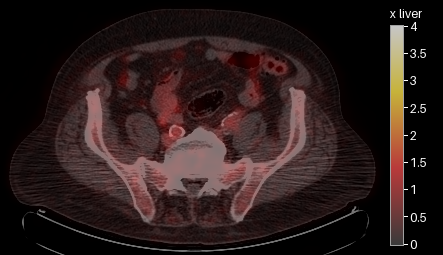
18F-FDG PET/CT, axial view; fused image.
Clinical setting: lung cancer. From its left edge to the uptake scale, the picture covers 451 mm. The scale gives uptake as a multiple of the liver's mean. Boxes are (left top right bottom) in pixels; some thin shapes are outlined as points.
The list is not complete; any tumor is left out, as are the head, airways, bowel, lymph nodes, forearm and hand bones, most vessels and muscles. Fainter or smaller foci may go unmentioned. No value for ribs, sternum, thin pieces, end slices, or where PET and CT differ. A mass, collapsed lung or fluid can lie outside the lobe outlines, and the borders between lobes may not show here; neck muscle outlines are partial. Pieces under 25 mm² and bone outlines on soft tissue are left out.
Pelvis.
Left iliac artery, (221 112 239 134), mean uptake 0.8 times the liver's. Right iliac artery at (169 125 179 135). Left iliac vein at (212 129 223 137). Right iliac vein: (161 133 174 145). Left deep back muscles (200 201 228 227): mean uptake 0.3 times the liver's. The right deep back muscles are at (157 198 189 227), mean uptake 0.3 times the liver's. Right gluteus maximus at (116 207 133 217). Left gluteus medius, outline 316,119 329,127 334,141 332,158 326,171 293,194 268,204 259,202 258,196 269,180 309,151, mean uptake 0.2 times the liver's. The right gluteus medius is at outline 62,138 73,142 86,157 114,176 127,190 129,201 113,198 70,175 56,156 56,142, mean uptake 0.2 times the liver's. The right gluteus minimus is at outline 80,109 84,113 83,138 95,158 82,152 76,138 74,122. The left iliopsoas is at (233 96 292 160), mean uptake 0.2 times the liver's. Right iliopsoas, (101 111 157 162), mean uptake 0.3 times the liver's. Left ilium, outline 291,88 300,90 305,95 303,145 263,181 251,206 242,219 236,221 231,213 232,203 243,186 252,163 275,160 289,143, mean uptake 0.5 times the liver's. Right ilium, outline 96,89 104,145 123,164 139,162 140,175 154,208 148,222 143,220 134,206 122,178 86,142 86,97 89,91, mean uptake 0.5 times the liver's. Sacrum (139 146 251 195): mean uptake 0.4 times the liver's. The vertebra is at (187 131 216 140).